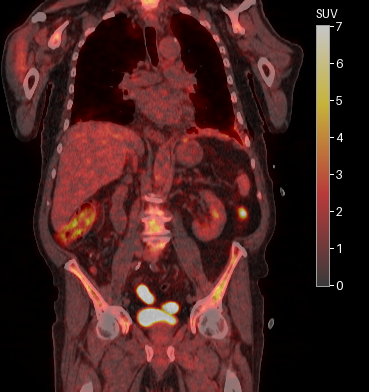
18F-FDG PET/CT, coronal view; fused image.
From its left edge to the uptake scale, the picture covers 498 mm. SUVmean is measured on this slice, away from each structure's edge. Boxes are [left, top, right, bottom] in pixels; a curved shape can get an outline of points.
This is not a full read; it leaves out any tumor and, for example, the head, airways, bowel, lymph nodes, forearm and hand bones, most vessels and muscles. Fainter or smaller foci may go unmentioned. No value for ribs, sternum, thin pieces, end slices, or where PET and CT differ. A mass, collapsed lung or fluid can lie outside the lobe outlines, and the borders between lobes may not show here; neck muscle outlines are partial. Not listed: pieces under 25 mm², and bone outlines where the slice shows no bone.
The plane lies in the middle of the trunk.
Structures:
- Left adrenal gland: [178, 173, 184, 183]
- Right adrenal gland: [127, 156, 136, 172]
- Urinary bladder: [137, 308, 177, 327]; peak over SUV 7, where the scale ends
- Left kidney: [191, 191, 225, 241]; SUVmean about 2.0
- Liver: [51, 122, 133, 232] and [136, 143, 144, 155]; SUVmean about 1.9
- Left lower lobe: [187, 128, 196, 132]
- Right lower lobe: [71, 103, 133, 125]; SUVmean about 0.7
- Right middle lobe: [72, 75, 131, 117]; SUVmean about 0.4
- Left upper lobe: [171, 13, 240, 142]; SUVmean about 0.5
- Right upper lobe: [76, 15, 144, 80]; SUVmean about 0.4
- Pancreas: [202, 182, 213, 185]
- Spleen: [235, 171, 248, 196]; SUVmean about 2.1
- Stomach: [176, 141, 201, 166]; SUVmean about 1.6
- Myocardium: [179, 107, 190, 123]
- Left atrium: [138, 86, 176, 123]; SUVmean about 1.5
- Aorta: [153, 144, 170, 183] and [159, 39, 179, 57]; SUVmean about 1.6
- Left iliac artery: [150, 263, 158, 271]
- Left external iliac artery: [192, 296, 194, 299]
- Right iliac artery: [130, 261, 139, 269] and [123, 294, 126, 297]
- Left common iliac vein: [143, 253, 156, 262]
- Left external iliac vein: [185, 294, 192, 303]
- Right common iliac vein: [135, 246, 144, 256]
- Right iliac vein: [123, 298, 128, 307]
- Inferior vena cava: [129, 135, 140, 155]
- Portal and splenic vein: [196, 178, 209, 181]
- Pulmonary artery: [127, 71, 158, 85] and [164, 68, 183, 82]; SUVmean about 1.2
- Left gluteus medius: [235, 257, 250, 320]; SUVmean about 0.9
- Right gluteus medius: [65, 283, 76, 323]; SUVmean about 0.8
- Left gluteus minimus: [226, 274, 240, 323]; SUVmean about 0.9
- Right gluteus minimus: [72, 274, 88, 316]; SUVmean about 0.9
- Left iliopsoas: outline 176,216 180,219 184,232 197,248 201,271 206,279 214,279 220,273 221,268 229,257 228,265 222,277 199,299 195,295 195,287 185,273 174,247 173,219 and [220, 345, 225, 353]; SUVmean about 1.0
- Right iliopsoas: outline 132,208 134,208 136,219 135,241 128,269 119,289 120,301 118,305 110,305 96,290 88,276 98,285 107,285 110,282 113,257 126,233 and [89, 343, 102, 359]; SUVmean about 1.0
- Left ilium and acetabulum: outline 234,240 245,249 246,254 237,259 231,270 220,298 222,310 219,312 206,312 199,320 197,318 194,321 193,333 190,329 190,311 197,300 210,293 220,278 223,277 231,260 232,242; SUVmean about 2.7
- Left pubic bone: [167, 345, 173, 361]
- Right ilium and acetabulum: outline 70,259 74,259 81,273 88,279 108,306 120,306 128,313 130,327 126,333 123,333 122,326 119,323 118,327 114,320 96,316 94,302 84,283 75,273 65,267 65,263; SUVmean about 2.3
- Right pubic bone: [145, 345, 152, 361]
- Left femur: [198, 311, 227, 338] and [224, 369, 240, 391]; SUVmean about 0.8
- Right femur: [96, 317, 119, 338] and [79, 381, 92, 391]; SUVmean about 0.7
- Left humerus: [258, 56, 273, 87]; SUVmean about 1.0
- Right humerus: [23, 68, 37, 98]; SUVmean about 1.1
- Left scapula: outline 243,0 254,0 254,3 237,13 237,22 244,31 243,33 234,33 231,19 223,8 239,8; SUVmean about 1.8
- Right scapula: [48, 19, 67, 48] and [32, 11, 45, 22]; SUVmean about 2.0
- Vertebrae (parts of four levels): [140, 0, 158, 7] and [145, 195, 160, 202] and [145, 206, 162, 213] and [141, 218, 170, 233] and [143, 236, 169, 252]; SUVmean about 3.4
- Right ribs: [103, 11, 114, 18] and [84, 28, 94, 35] and [79, 39, 83, 46] and [72, 53, 76, 59] and [71, 68, 75, 76] and [70, 84, 73, 93] and [68, 99, 71, 108] and [63, 120, 67, 130] and [57, 143, 61, 153] and [51, 169, 54, 177]
- Left ribs: [179, 8, 189, 14] and [200, 21, 209, 27] and [213, 36, 217, 40] and [220, 47, 224, 53] and [223, 58, 228, 67] and [227, 75, 231, 83] and [231, 92, 236, 102] and [237, 113, 241, 123] and [245, 137, 248, 145] and [251, 159, 253, 168] and [257, 191, 260, 198]
Increased uptake in or close to the left kidney lies at [214, 214, 217, 217]; peak SUV 4.2 in this picture.
Focal uptake in the chest, left of the midline, next to the left upper lobe, at [232, 126, 236, 130]: peak SUV 3.3 in this picture. A focus of increased uptake lies in the chest, left of the midline, next to a left rib and the left upper lobe, at [240, 141, 244, 143]; peak SUV 3.1 in this picture. A focus of increased uptake lies at the level of the chest, 21 cm right of the midline, at [20, 53, 22, 63]; peak SUV 3.0 in this picture. Focal uptake at the level of the chest, 21 cm right of the midline, at [19, 66, 23, 68]: peak SUV 3.0 in this picture. There is a focus of increased uptake in the chest, left of the midline, next to the left upper lobe (peak SUV 3.0 in this picture), at [220, 133, 228, 138]. Focal uptake in the lower neck or upper chest, near the midline, next to the spine, at [146, 9, 149, 14]: peak SUV 2.8 in this picture.
There is also increased uptake at [238, 208, 245, 217] and [74, 229, 80, 233] (highest among them: peak over SUV 7, where the scale ends), outside the named organs. Uptake is also increased at [136, 285, 153, 303], [67, 218, 76, 228], [85, 218, 90, 224] and [80, 214, 83, 215] (highest among them: peak over SUV 7, where the scale ends).